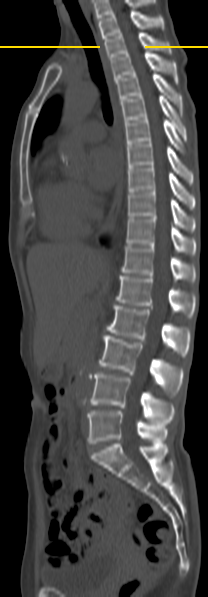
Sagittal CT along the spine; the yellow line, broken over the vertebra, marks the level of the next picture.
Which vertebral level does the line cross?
The line crosses the T3 vertebral body.
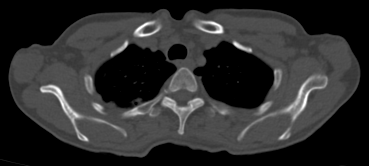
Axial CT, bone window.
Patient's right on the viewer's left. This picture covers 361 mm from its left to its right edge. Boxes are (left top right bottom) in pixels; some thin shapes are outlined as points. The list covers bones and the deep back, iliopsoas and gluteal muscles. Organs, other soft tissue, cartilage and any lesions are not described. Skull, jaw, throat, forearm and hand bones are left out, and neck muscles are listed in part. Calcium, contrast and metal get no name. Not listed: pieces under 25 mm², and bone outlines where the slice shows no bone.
On this slice:
T3 vertebra: (168 68 196 92) and outline 200,99 204,102 188,114 182,133 179,133 179,116 170,107 162,104 163,100 175,102 179,106 187,106
Part of T4: (149 108 159 116)
Left 1st rib: (233 42 252 52)
Left 2nd rib: (274 70 281 89)
Left 3rd rib: (256 102 272 115)
Left 4th rib: (212 103 231 113)
Right 1st rib: (111 40 127 56)
Right 2nd rib: (85 76 93 93)
Right 3rd rib: (92 103 105 113)
Right 4th rib: (123 90 165 115)
Left clavicle: (194 20 224 34)
Right clavicle: (132 20 161 37)
Left scapula: outline 316,71 326,76 326,85 309,93 306,108 291,126 289,135 279,139 290,120 284,114 269,119 270,114 286,105 302,82 and (240 118 263 138)
Right scapula: outline 48,83 59,86 79,112 103,119 124,133 107,123 82,119 77,125 87,140 81,140 58,99 40,91 40,87
Left deep back muscles: (188 113 218 133)
Right deep back muscles: (146 111 176 132)